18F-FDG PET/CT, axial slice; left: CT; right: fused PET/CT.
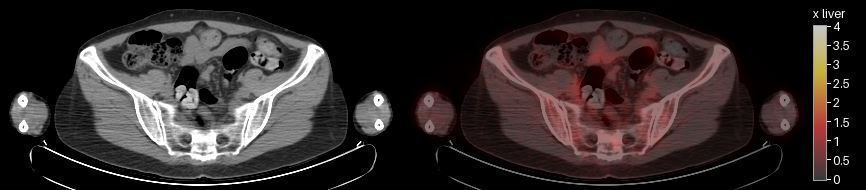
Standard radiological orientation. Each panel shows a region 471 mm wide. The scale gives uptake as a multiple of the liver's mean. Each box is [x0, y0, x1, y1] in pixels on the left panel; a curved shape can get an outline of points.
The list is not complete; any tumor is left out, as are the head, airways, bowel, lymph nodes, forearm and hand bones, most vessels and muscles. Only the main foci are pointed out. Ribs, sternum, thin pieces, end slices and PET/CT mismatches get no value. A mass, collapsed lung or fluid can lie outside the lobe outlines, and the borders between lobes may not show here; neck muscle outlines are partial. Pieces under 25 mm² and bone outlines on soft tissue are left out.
The slice passes through the pelvis.
[{"structure": "right iliac artery", "location": "[166, 78, 170, 84]"}, {"structure": "left iliac vein", "location": "[238, 87, 249, 97]"}, {"structure": "right iliac vein", "location": "[162, 85, 170, 95]"}, {"structure": "right paraspinal muscles", "location": "[181, 156, 191, 160]"}, {"structure": "left gluteus maximus", "location": "outline 301,111 310,113 309,126 304,133 253,157 240,158 243,151 271,128", "uptake": "about 0.2 x liver"}, {"structure": "right gluteus maximus", "location": "outline 98,108 110,111 160,146 169,160 161,160 107,137 95,121 95,111", "uptake": "about 0.2 x liver"}, {"structure": "left gluteus medius", "location": "outline 322,66 326,69 327,76 320,96 314,102 291,109 270,123 271,114 281,97 305,83", "uptake": "about 0.2 x liver"}, {"structure": "right gluteus medius", "location": "outline 81,72 122,95 130,104 137,123 129,121 110,107 91,102 83,92 79,77", "uptake": "about 0.3 x liver"}, {"structure": "left gluteus minimus", "location": "[290, 77, 308, 89]"}, {"structure": "right gluteus minimus", "location": "[88, 69, 110, 85]"}, {"structure": "left iliopsoas muscle", "location": "outline 302,57 299,68 290,78 265,93 256,94 242,82 242,77 250,70 258,70 265,77 269,77 291,70", "uptake": "about 0.2 x liver"}, {"structure": "right iliopsoas muscle", "location": "[107, 67, 166, 95]", "uptake": "about 0.3 x liver"}, {"structure": "left iliac bone", "location": "outline 309,45 321,48 323,53 302,79 273,97 263,127 245,144 250,104 291,78 301,67", "uptake": "about 0.6 x liver"}, {"structure": "right iliac bone", "location": "outline 88,47 94,48 99,61 114,78 153,102 162,135 160,144 144,130 137,116 133,97 125,89 101,77 80,58 81,52", "uptake": "about 0.6 x liver"}, {"structure": "sacrum", "location": "[154, 102, 249, 160]", "uptake": "about 0.6 x liver"}]